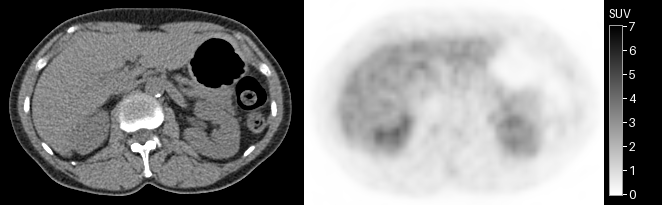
PET/CT with FDG, axial slice; CT on the left, PET in inverted gray scale on the right.
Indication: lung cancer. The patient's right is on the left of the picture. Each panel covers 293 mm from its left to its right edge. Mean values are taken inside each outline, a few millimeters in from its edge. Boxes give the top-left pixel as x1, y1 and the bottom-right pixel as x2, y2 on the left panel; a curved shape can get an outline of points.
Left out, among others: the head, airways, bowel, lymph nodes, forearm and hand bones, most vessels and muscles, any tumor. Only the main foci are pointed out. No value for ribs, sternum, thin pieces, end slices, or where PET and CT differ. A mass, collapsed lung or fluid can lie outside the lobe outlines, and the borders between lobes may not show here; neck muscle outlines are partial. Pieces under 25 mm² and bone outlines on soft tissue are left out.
Abdominal level.
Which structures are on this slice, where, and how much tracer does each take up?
On this slice:
Left kidney: x1=184 y1=103 x2=239 y2=157; SUVmean about 2.4
Right kidney: x1=74 y1=112 x2=108 y2=153; SUVmean about 3.4
Liver: x1=32 y1=28 x2=207 y2=154; SUVmean about 2.3
Pancreas: x1=188 y1=86 x2=200 y2=96 and x1=178 y1=78 x2=188 y2=82
Stomach: x1=188 y1=37 x2=244 y2=97; SUVmean about 0.4
Aorta: x1=144 y1=77 x2=163 y2=96; SUVmean about 1.5
Inferior vena cava: x1=112 y1=78 x2=134 y2=93
Left deep back muscles: x1=151 y1=148 x2=216 y2=184; SUVmean about 0.7
Right deep back muscles: x1=78 y1=152 x2=140 y2=187; SUVmean about 0.7
Left psoas: x1=164 y1=111 x2=177 y2=136
Right psoas: x1=111 y1=120 x2=120 y2=144
Vertebra: x1=121 y1=114 x2=162 y2=130 and outline 148,141 154,141 154,148 151,148 147,154 150,176 144,174 144,162 140,152 131,148 134,143 143,146
Right ribs: x1=38 y1=63 x2=44 y2=68 and x1=24 y1=97 x2=28 y2=110 and x1=43 y1=143 x2=51 y2=153
Left ribs: x1=262 y1=66 x2=268 y2=74 and x1=272 y1=101 x2=276 y2=114 and x1=245 y1=146 x2=254 y2=154
On PET there is increased uptake at x1=89 y1=129 x2=94 y2=136, in or next to the right kidney (peak SUV 4.4 in this picture).